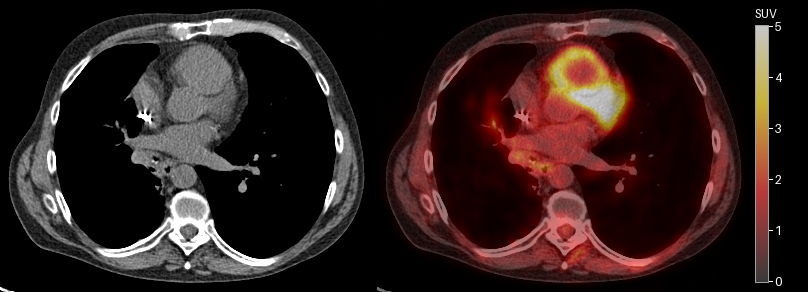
[18F]FDG PET/CT, axial view; CT on the left, PET fused with CT on the right.
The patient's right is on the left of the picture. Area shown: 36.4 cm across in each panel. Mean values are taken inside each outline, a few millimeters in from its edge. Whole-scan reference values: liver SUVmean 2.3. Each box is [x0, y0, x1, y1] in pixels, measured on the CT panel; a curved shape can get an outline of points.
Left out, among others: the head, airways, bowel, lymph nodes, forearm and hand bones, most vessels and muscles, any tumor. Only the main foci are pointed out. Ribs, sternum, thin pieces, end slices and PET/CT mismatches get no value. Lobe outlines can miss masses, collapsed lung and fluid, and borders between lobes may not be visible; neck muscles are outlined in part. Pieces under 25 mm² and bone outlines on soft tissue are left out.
Thoracic level.
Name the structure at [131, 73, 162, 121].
Right atrium, SUVmean about 1.1, below the liver.
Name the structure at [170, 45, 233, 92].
Right ventricle, SUVmean about 2.7, above the liver.
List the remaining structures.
Left atrium: [157, 119, 216, 160]; SUVmean about 1.5, below the liver
Aorta: [167, 88, 198, 121] and [171, 165, 198, 187]; SUVmean about 1.7, below the liver
Vertebrae (parts of two levels): [174, 191, 199, 200] and [170, 218, 189, 238] and [193, 225, 209, 240] and [173, 239, 207, 253]
Left upper lobe: [222, 33, 330, 149]; SUVmean about 0.3, well below the liver
Right lower lobe: [85, 165, 164, 247]; SUVmean about 0.3, well below the liver
Left lower lobe: [196, 128, 335, 257]; SUVmean about 0.4, well below the liver
Left ventricle: [202, 101, 206, 109]
Right middle lobe: [56, 47, 158, 161]; SUVmean about 0.4, well below the liver
Left deep back muscles: [193, 247, 238, 270]; SUVmean about 1.4
Right deep back muscles: [136, 245, 181, 266]; SUVmean about 1.1
Right ribs: [60, 59, 87, 92] and [51, 102, 58, 124] and [48, 151, 55, 173] and [56, 191, 70, 224] and outline 169,218 171,228 152,247 119,257 106,255 99,250 130,247 159,229
Right upper lobe: [57, 156, 133, 230] and [93, 44, 155, 61]; SUVmean about 0.3, well below the liver
Right scapula: [45, 195, 56, 211]
Sternum: [182, 21, 211, 37]
Left ribs: [280, 34, 299, 49] and [316, 73, 329, 95] and [334, 130, 343, 152] and [324, 182, 335, 212] and outline 209,220 220,238 234,250 248,258 273,261 269,264 250,264 231,257 206,231
Myocardium: [202, 82, 246, 120]; over SUV 5, where the scale ends